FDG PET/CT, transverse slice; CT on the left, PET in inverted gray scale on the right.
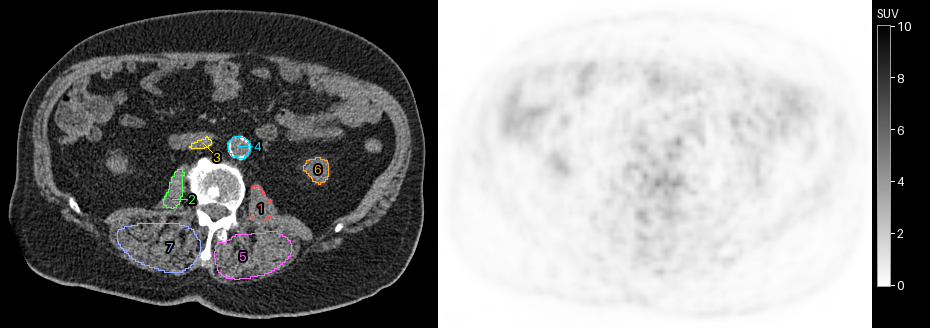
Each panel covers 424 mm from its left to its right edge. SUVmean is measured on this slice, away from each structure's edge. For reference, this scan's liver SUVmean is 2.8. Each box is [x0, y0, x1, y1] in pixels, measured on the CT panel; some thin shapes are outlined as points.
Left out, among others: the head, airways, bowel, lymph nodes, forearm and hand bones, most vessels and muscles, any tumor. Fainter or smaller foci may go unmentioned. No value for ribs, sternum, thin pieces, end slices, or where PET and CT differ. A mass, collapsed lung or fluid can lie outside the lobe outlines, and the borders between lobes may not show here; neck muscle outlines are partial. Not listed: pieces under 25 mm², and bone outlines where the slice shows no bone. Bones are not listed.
The slice passes through the abdomen.
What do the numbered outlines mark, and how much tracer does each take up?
1: left psoas muscle, mean SUV 1.0
2: right psoas muscle, mean SUV 1.2
3: IVC
4: aorta, mean SUV 2.1, below the liver
5: left paraspinal muscles, mean SUV 0.9
6: left kidney
7: right paraspinal muscles, mean SUV 0.7
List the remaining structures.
Right kidney: [106, 154, 127, 171]